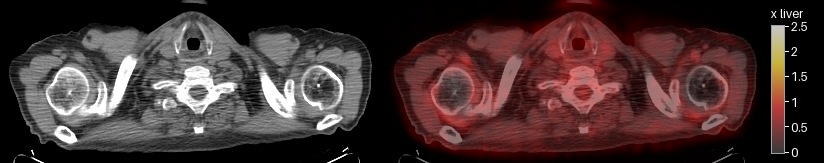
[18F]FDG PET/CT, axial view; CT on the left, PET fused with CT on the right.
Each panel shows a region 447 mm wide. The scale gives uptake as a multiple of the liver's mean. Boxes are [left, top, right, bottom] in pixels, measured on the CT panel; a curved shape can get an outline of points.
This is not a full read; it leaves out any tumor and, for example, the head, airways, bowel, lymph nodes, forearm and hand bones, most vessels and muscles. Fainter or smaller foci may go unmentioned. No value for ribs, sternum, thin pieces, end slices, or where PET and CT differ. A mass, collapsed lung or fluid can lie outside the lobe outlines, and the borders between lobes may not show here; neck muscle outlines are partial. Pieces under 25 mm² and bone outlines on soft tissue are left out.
The slice passes through the thoracic inlet.
Structures:
Left paraspinal muscles: [205, 103, 229, 128]; about 0.4 x liver
Right paraspinal muscles: [166, 105, 190, 131]; about 0.4 x liver
Left clavicle: [265, 78, 300, 117]; about 0.3 x liver
Right clavicle: outline 129,56 134,65 122,96 110,113 101,117 115,88 120,68
Left humerus: [302, 66, 342, 110]; about 0.2 x liver
Right humerus: [46, 67, 89, 114]; about 0.2 x liver
Left scapula: [318, 111, 340, 128] and [284, 81, 297, 105]
Right scapula: [75, 85, 107, 116] and [54, 126, 75, 142]; about 0.3 x liver
Vertebrae (parts of three levels): [184, 66, 209, 78] and [170, 79, 232, 113] and [163, 98, 175, 109] and [194, 127, 202, 132]
Right rib: [153, 80, 176, 88]
Left rib: [222, 83, 234, 87]